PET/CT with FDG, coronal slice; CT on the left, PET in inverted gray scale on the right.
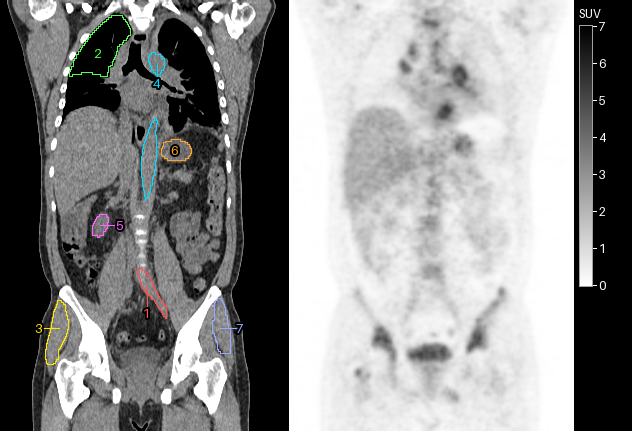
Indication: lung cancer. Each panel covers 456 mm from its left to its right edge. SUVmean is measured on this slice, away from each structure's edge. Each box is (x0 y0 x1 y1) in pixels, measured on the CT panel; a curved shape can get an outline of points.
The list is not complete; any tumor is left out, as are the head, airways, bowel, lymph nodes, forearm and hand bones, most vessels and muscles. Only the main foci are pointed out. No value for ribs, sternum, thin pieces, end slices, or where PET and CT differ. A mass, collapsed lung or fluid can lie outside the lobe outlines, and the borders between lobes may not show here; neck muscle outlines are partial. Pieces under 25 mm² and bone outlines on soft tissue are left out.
The plane lies in the middle of the trunk.
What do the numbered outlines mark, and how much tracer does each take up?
1: left iliac vein, SUVmean 1.4, below the liver
2: right upper lobe, SUVmean 0.6, well below the liver
3: right gluteus medius, SUVmean 0.5
4: aorta, SUVmean 2.1, similar to the liver
5: right kidney
6: stomach, SUVmean 2.5; in or next to it: peak SUV 4.3 in this picture
7: left gluteus medius, SUVmean 0.5
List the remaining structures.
Left adrenal gland: (159 167 170 179)
Right adrenal gland: (115 182 119 185)
Urinary bladder: (120 347 159 361); peak SUV 5.2 in this picture
Liver: (53 107 124 215) and (129 146 136 158); SUVmean 2.2
Left lower lobe: (175 82 211 121); SUVmean 1.5, below the liver
Right lower lobe: (63 86 119 115) and (132 133 133 140); SUVmean 0.6, well below the liver
Right middle lobe: (67 73 113 93); SUVmean 0.6, well below the liver
Left upper lobe: (168 47 215 95); SUVmean 1.0, below the liver
Pancreas: (174 172 192 183); SUVmean 1.6, below the liver
Spleen: (217 142 222 151)
Left atrium: (121 84 150 110); SUVmean 2.1, similar to the liver
Right iliac vein: outline 128,260 133,262 131,264 130,286 122,306 118,308; SUVmean 1.2, below the liver
Inferior vena cava: (117 112 133 192) and (127 240 134 252); SUVmean 1.7, below the liver
Portal and splenic vein: (173 169 183 173)
Pulmonary artery: (110 69 122 81) and (165 69 167 72)
Left gluteus minimus: (200 307 213 355); SUVmean 0.7
Right gluteus minimus: (62 305 80 357); SUVmean 0.6
Left iliopsoas: (153 229 206 327); SUVmean 0.6
Right iliopsoas: (76 236 124 329); SUVmean 0.6
Left ilium and acetabulum: outline 213,285 219,289 219,295 207,307 198,328 197,342 201,351 198,355 189,355 184,360 184,363 189,367 189,374 177,383 173,383 171,381 171,371 173,370 178,334 206,299 209,289; SUVmean 2.5
Left inferior pubic (ischiopubic) ramus and ischium: (161 388 170 404); SUVmean 2.2
Right ilium and acetabulum: outline 64,285 69,285 76,301 81,305 87,316 97,324 102,334 107,360 108,381 95,376 93,372 98,364 96,356 91,351 79,349 83,334 82,326 73,307 59,295 59,290; SUVmean 2.5
Right inferior pubic (ischiopubic) ramus and ischium: (112 388 119 402)
Left clavicle: (198 2 211 12)
Right clavicle: (82 4 90 12)
Left femur: (181 349 225 413); SUVmean 0.9
Right femur: (55 349 100 417); SUVmean 1.1
Left humerus: (231 2 254 27); SUVmean 0.7
Right humerus: (29 0 55 20); SUVmean 0.7
Left scapula: (212 11 242 38) and (231 0 243 3); SUVmean 1.3
Right scapula: (66 4 72 12)
Vertebrae (parts of four levels): (117 0 164 18) and (133 19 149 29) and (137 230 142 233) and (138 240 145 243); SUVmean 2.0
Right ribs: (106 2 118 12) and (80 34 87 42) and (70 52 75 59) and (63 67 68 74) and (60 84 65 91) and (59 99 64 108) and (56 116 60 126) and (51 139 55 149) and (50 167 52 175) and (52 201 55 209)
Left ribs: (162 0 178 14) and (194 28 200 35) and (208 47 211 53) and (214 62 218 70) and (218 81 223 89) and (220 97 225 106) and (222 114 227 123) and (225 135 228 145) and (226 161 230 171) and (226 197 230 205)
A focus of increased uptake lies in the chest, left of the midline, next to the left upper lobe and the left lower lobe, at (156 64 181 91); peak SUV 5.1 in this picture. There is a focus of increased uptake in the chest, right of the midline, next to the right upper lobe and the pulmonary artery (peak SUV 4.4 in this picture), at (111 60 119 70). There is a focus of increased uptake in the chest, near the midline (peak SUV 4.0 in this picture), at (144 41 149 50). There is a focus of increased uptake in the chest, right of the midline, next to the right upper lobe (peak SUV 4.0 in this picture), at (120 45 125 55). Focal uptake in the chest, near the midline, next to the aorta, at (146 69 149 72): peak SUV 3.5 in this picture.